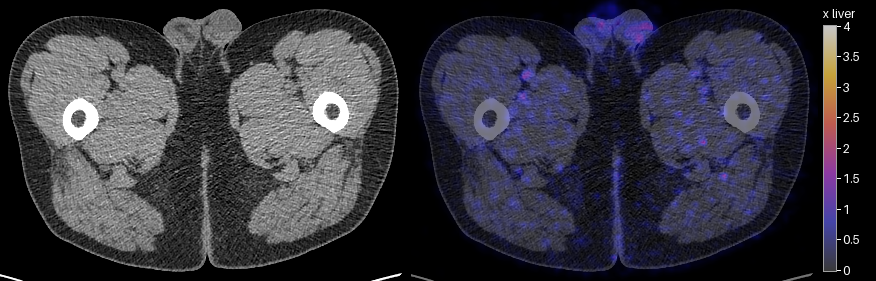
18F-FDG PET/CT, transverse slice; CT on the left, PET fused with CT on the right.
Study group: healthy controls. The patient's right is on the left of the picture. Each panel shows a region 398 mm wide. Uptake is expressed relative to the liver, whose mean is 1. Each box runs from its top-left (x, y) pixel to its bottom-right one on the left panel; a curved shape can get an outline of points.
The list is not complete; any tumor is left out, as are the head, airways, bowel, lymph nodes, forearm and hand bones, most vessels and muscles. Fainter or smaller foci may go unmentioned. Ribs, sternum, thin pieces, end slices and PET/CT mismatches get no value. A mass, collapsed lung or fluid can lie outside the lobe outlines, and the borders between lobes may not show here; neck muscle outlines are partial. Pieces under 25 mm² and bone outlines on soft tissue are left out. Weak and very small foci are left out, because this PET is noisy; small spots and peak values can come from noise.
Upper thighs.
| Structure | Location | Uptake |
|---|---|---|
| left gluteus maximus | (253, 148) to (357, 238) | about 0.2 x liver |
| right gluteus maximus | (56, 158) to (158, 248) | about 0.2 x liver |
| left femur | (312, 91) to (348, 132) | about 0.1 x liver |
| right femur | (62, 98) to (98, 139) | about 0.2 x liver |